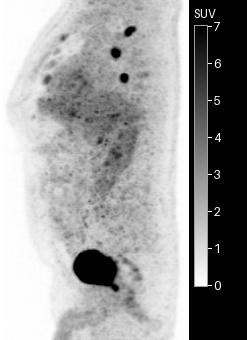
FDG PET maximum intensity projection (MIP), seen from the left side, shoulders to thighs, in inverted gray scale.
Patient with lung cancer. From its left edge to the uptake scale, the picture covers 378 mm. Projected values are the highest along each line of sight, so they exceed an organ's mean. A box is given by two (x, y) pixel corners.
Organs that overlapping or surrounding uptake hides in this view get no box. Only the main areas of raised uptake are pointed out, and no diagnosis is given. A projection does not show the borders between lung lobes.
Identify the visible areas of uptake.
[{"structure": "heart", "location": "(42, 56)-(115, 102)", "uptake": "peak SUV 5.4 in this picture"}, {"structure": "liver", "location": "(32, 86)-(148, 151)", "uptake": "projected value about SUV 3.5"}, {"structure": "urinary bladder", "location": "(71, 248)-(120, 292)", "uptake": "peak above SUV 7, the top of the scale"}, {"structure": "kidney region", "location": "(91, 122)-(141, 196)", "uptake": "peak SUV 5.9 in this picture"}]
Focal uptake at the level of the chest, at (109, 45)-(121, 60): peak above SUV 7, the top of the scale. A focus of increased uptake lies at the level of the chest, at (118, 72)-(129, 84); peak above SUV 7, the top of the scale. Focal uptake at the level of the chest, at (122, 24)-(136, 37): peak above SUV 7, the top of the scale. There is a focus of increased uptake at the level of the abdomen (peak SUV 6.3 in this picture), at (96, 133)-(103, 144). A focus of increased uptake lies at the level of the abdomen, at (64, 106)-(80, 117); peak SUV 6.1 in this picture.